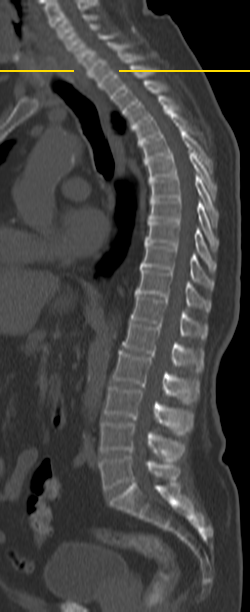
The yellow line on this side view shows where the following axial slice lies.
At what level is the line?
Level: C7.
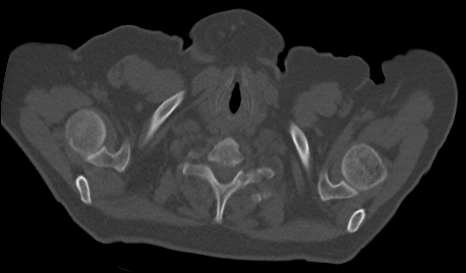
Axial CT, bone window.
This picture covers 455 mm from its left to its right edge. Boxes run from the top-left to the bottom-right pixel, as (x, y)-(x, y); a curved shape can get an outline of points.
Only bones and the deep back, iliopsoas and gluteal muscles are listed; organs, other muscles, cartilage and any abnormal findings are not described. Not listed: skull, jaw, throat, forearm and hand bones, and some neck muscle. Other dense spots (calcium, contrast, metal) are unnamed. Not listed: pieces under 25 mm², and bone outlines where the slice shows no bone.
Labeled structures:
- Part of C6: (220, 138)-(236, 143)
- C7: (208, 143)-(243, 165) and (188, 150)-(200, 157)
- Part of T1: outline (186, 163) (207, 166) (220, 184) (230, 183) (240, 170) (244, 174) (257, 172) (260, 180) (232, 191) (223, 204) (220, 222) (217, 222) (214, 218) (218, 201) (212, 184) (205, 177) (184, 174)
- Part of T2: (252, 194)-(260, 200)
- Left rib 1: (257, 168)-(273, 177)
- Left clavicle: (289, 122)-(309, 170)
- Right clavicle: outline (182, 91) (184, 95) (180, 102) (144, 143) (154, 113) (167, 99)
- Left humerus: (341, 143)-(386, 192)
- Right humerus: (64, 109)-(106, 156)
- Left scapula: (318, 172)-(360, 200) and (347, 208)-(365, 232)
- Right scapula: (82, 143)-(129, 171) and (75, 175)-(90, 203)
- Left paraspinal muscles: (228, 190)-(253, 223)
- Right paraspinal muscles: (184, 180)-(213, 216)